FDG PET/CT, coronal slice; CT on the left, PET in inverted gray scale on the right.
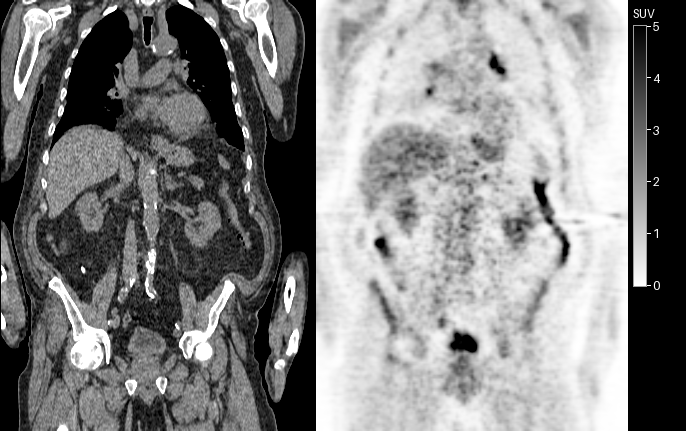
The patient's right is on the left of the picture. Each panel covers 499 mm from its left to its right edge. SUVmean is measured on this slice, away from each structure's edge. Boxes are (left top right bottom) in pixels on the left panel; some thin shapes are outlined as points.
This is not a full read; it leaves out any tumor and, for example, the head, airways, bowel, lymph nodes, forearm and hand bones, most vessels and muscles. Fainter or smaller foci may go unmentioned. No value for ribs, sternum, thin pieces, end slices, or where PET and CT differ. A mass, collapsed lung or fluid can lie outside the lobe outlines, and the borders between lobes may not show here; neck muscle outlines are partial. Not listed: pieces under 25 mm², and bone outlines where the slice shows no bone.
The plane lies in the middle of the trunk.
Left adrenal gland, (165 174 182 190), SUVmean 1.4. The urinary bladder is at (128 334 164 355), peak above SUV 5, the top of the scale. Left kidney, (183 201 220 246), SUVmean 2.6. Right kidney, (76 193 102 229), SUVmean 2.6. Liver, (46 126 123 218) and (129 150 135 160), SUVmean 2.3. Left lower lobe (216 122 243 151): SUVmean 0.3. Right lower lobe (52 103 121 143): SUVmean 0.6. Right middle lobe, (66 86 121 110), SUVmean 0.9. The left upper lobe is at (166 6 236 123), SUVmean 0.6. Right upper lobe (68 11 131 91): SUVmean 0.7. Pancreas (188 174 203 188): SUVmean 1.2. Spleen at (218 156 228 168). The stomach is at (157 144 194 166), SUVmean 2.4. The myocardium is at outline 178,92 190,92 199,97 199,100 203,103 205,119 199,128 189,134 177,134 169,130 167,126 167,124 173,127 189,126 197,117 197,109 189,98 175,98 174,96, SUVmean 1.1. Left atrium, (143 96 173 121), SUVmean 1.7. Right atrium: (134 109 146 119). The left ventricle is at (166 97 196 126), SUVmean 1.6. Aorta (141 172 158 241) and (152 36 176 55) and (146 251 154 267): SUVmean 2.1. Left iliac artery (144 268 154 297) and (175 320 180 327): SUVmean 1.3. The right iliac artery is at (117 275 135 301), SUVmean 1.9. Right external iliac artery: (108 319 111 323). Left external iliac or femoral vein at (173 328 180 336). The right iliac vein is at (112 317 118 327). Right common iliac vein: (122 272 129 280). Inferior vena cava, (122 217 135 269) and (119 150 133 186), SUVmean 1.8. The portal and splenic vein is at (177 171 184 175). The pulmonary artery is at (140 60 170 85), SUVmean 1.5. Right gluteus medius: (40 304 52 333). Left gluteus minimus: (223 319 226 323). The right gluteus minimus is at (52 292 67 338), SUVmean 0.8. The left iliopsoas is at (180 283 223 329) and (209 345 226 379), SUVmean 1.1. Right iliopsoas, (68 268 114 329) and (66 371 81 389), SUVmean 1.1. Left hip bone around the acetabulum outline 226,279 231,281 234,288 217,315 217,323 212,333 206,334 199,341 198,346 193,347 189,357 185,357 179,348 179,341 183,332 191,332 192,330 206,331 211,307 221,297: SUVmean 2.1. Left pubic bone (155 375 166 393): SUVmean 1.9. Right ilium and acetabulum outline 54,275 59,277 62,286 67,290 83,321 92,328 103,330 107,335 109,339 109,359 107,363 105,354 101,355 93,344 74,340 73,328 68,318 65,304 61,296 49,286 49,281: SUVmean 2.1. Right inferior pubic (ischiopubic) ramus (126 379 135 394): SUVmean 2.1. Left femur, (194 341 211 361), SUVmean 0.8. The right femur is at (70 339 102 368) and (57 424 67 430), SUVmean 1.1. The left humerus is at (244 0 276 76), SUVmean 1.5. The right humerus is at (13 6 51 98), SUVmean 1.6. Left scapula (222 0 246 21): SUVmean 2.2. The right scapula is at (48 4 70 29) and (23 0 37 5), SUVmean 1.8. Vertebra: (141 0 154 5). The right ribs are at (104 7 115 16) and (81 28 89 38) and (72 49 76 57) and (65 67 70 78) and (61 88 65 100) and (58 107 62 115) and (49 124 54 134) and (43 152 47 162) and (41 178 45 186). Left ribs: (178 0 192 8) and (205 19 214 25) and (220 39 226 50) and (228 62 232 70) and (232 82 235 95) and (235 103 240 115) and (242 127 247 138) and (247 156 250 168) and (244 182 248 190).
Increased uptake in or close to the left kidney lies at (200 227 204 229); peak SUV 4.8 in this picture.
Focal uptake in the chest, left of the midline, next to the left upper lobe, at (173 52 189 74): peak above SUV 5, the top of the scale. A focus of increased uptake lies in the chest, right of the midline, next to the right middle lobe and the right upper lobe, at (110 88 115 95); peak above SUV 5, the top of the scale.
There is increased uptake outside the named organs at (244 234 252 261), (59 238 70 254) and (230 216 235 224) (brightest of these: peak above SUV 5, the top of the scale). Uptake is also increased at (218 182 230 207) (peak above SUV 5, the top of the scale).